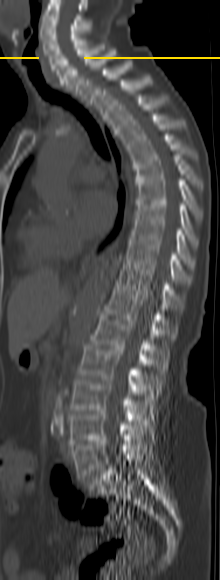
The yellow line on this side view shows where the following axial slice lies.
The line crosses the C5 vertebral body.
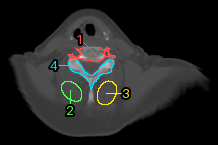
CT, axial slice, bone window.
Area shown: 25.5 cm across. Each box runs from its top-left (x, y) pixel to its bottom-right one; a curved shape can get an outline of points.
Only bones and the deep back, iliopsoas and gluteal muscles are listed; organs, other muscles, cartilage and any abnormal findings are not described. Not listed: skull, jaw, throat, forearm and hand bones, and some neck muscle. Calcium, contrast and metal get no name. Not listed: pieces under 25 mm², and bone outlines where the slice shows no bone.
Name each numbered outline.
1: C5 vertebra
2: right deep back muscles (part)
3: left deep back muscles (part)
4: C6 vertebra
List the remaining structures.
Part of C7: (88, 90) to (93, 103)